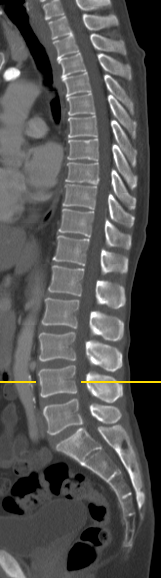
The yellow line on this side view shows where the following axial slice lies.
The line crosses the L4 vertebral body.
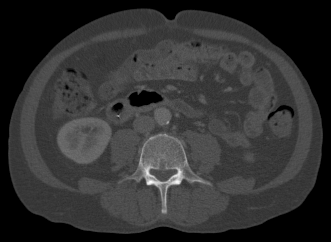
CT, axial slice, bone window.
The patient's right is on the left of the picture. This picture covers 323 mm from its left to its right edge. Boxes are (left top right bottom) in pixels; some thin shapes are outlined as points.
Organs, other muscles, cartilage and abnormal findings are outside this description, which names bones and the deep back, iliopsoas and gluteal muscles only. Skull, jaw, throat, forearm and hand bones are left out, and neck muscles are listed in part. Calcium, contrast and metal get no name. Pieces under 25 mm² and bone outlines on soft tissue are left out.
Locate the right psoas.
At (111 129 138 167).
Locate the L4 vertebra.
Outline 158,134 180,140 190,170 210,183 182,179 180,184 168,185 166,212 162,212 161,191 157,185 147,184 144,178 119,182 138,169 142,146.
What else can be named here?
Left deep back muscles: (170 185 224 222)
Left psoas: (187 133 218 172)
Right deep back muscles: (102 185 160 222)